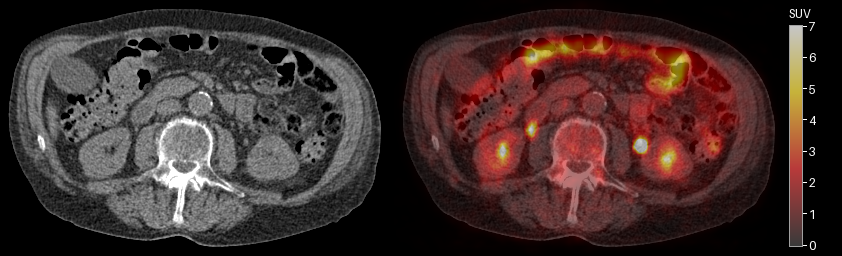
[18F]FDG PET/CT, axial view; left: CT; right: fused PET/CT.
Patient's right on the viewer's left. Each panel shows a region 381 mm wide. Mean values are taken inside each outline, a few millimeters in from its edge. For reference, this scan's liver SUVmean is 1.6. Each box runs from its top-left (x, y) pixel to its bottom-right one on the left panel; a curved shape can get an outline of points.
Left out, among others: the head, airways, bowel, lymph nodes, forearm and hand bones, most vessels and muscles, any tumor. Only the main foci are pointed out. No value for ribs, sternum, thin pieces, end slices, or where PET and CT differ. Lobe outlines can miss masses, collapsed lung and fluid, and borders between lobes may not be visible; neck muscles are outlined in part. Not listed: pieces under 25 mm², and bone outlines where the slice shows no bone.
Abdomen.
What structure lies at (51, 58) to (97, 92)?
Gallbladder, SUVmean 1.0, below the liver.
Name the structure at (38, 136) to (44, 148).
Right rib.
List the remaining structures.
Left deep back muscles: (187, 190) to (246, 229); SUVmean 0.8
Right kidney: (79, 127) to (129, 177); SUVmean 2.2, above the liver
Right deep back muscles: (110, 186) to (174, 226); SUVmean 0.8
Pancreas: (153, 76) to (187, 98); SUVmean 1.4, similar to the liver
Left psoas: (218, 130) to (235, 172); SUVmean 0.8
Vertebrae (parts of two levels): outline (184, 118) (200, 122) (211, 133) (209, 166) (216, 176) (243, 195) (210, 185) (207, 181) (201, 185) (190, 177) (184, 187) (181, 221) (178, 223) (173, 218) (178, 203) (179, 176) (172, 175) (166, 185) (154, 177) (138, 178) (158, 165) (159, 139) (168, 122) and (170, 178) to (178, 186) and (192, 179) to (198, 189); SUVmean 1.9
Right psoas: (135, 127) to (154, 168); SUVmean 0.7
Liver: (47, 104) to (57, 135)
Left kidney: (247, 135) to (298, 178); SUVmean 2.6, above the liver
Aorta: (188, 92) to (212, 114); SUVmean 1.3, below the liver
Inferior vena cava: (156, 99) to (180, 114); SUVmean 1.5, similar to the liver
Increased uptake in or close to the left kidney lies at (239, 137) to (253, 153) and (267, 151) to (281, 168); highest among them: peak above SUV 7, the top of the scale. Increased uptake in or close to the right kidney lies at (104, 142) to (114, 161) and (132, 123) to (142, 136); highest among them: peak above SUV 7, the top of the scale.
There is also increased uptake at (266, 54) to (292, 88), (131, 43) to (178, 63) and (199, 46) to (208, 51) (brightest of these: peak SUV 6.7 in this picture), outside the named organs.